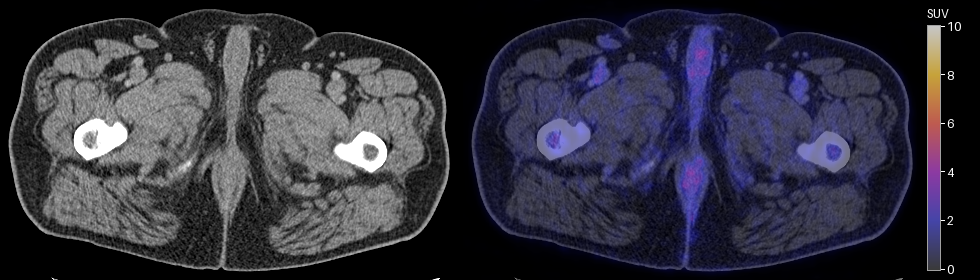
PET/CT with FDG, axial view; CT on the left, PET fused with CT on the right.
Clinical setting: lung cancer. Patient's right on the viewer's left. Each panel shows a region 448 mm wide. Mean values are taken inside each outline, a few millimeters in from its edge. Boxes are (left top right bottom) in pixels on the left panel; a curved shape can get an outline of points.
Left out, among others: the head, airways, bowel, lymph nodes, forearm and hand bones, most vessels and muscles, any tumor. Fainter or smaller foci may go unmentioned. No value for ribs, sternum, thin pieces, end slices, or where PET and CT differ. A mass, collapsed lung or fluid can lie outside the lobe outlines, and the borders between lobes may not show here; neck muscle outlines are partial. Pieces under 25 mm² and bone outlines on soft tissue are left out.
Upper thighs.
[{"structure": "left gluteus maximus", "location": "(276 185 398 249)", "uptake": "mean SUV 0.5"}, {"structure": "right gluteus maximus", "location": "(54 170 173 241)", "uptake": "mean SUV 0.4"}, {"structure": "left femur", "location": "(334 131 386 171)", "uptake": "mean SUV 1.3"}, {"structure": "right femur", "location": "(74 118 126 159)", "uptake": "mean SUV 1.5"}]